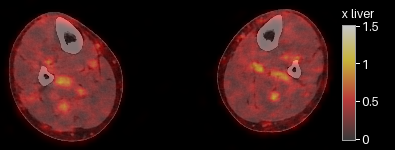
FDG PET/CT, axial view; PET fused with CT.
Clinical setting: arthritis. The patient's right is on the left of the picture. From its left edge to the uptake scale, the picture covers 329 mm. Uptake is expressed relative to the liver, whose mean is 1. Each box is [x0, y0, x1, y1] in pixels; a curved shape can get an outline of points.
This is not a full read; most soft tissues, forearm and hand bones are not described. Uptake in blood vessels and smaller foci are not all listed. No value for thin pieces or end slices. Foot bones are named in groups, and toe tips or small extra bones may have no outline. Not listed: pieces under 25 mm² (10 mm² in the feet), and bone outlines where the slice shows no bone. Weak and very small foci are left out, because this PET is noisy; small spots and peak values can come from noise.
The slice passes through the lower legs.
Outlined structures:
Left fibula: [288, 59, 301, 78]
Right fibula: [38, 66, 52, 85]
Left tibia: [256, 13, 283, 51]; mean uptake 0.1 times the liver's
Right tibia: [55, 16, 83, 54]; mean uptake 0.1 times the liver's